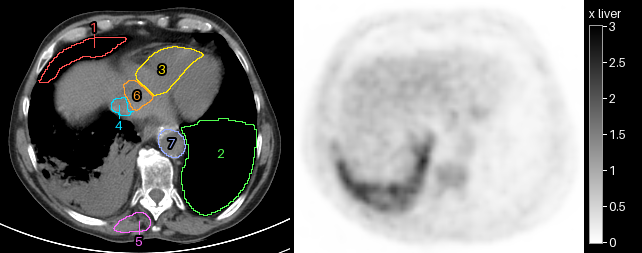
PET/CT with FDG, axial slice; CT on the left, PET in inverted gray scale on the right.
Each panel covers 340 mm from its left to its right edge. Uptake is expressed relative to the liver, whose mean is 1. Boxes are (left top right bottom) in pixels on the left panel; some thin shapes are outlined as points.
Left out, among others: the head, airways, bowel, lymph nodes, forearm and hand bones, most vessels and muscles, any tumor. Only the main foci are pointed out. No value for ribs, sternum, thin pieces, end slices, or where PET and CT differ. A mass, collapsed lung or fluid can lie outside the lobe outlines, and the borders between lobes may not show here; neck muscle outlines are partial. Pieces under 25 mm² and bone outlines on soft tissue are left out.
Level of the lung bases and upper abdomen.
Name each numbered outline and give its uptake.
1: right middle lobe, mean uptake 0.2 times the liver's
2: left lower lobe, mean uptake 0.2 times the liver's
3: right ventricle, mean uptake 0.5 times the liver's
4: inferior vena cava
5: right deep back muscles, mean uptake 0.4 times the liver's
6: right atrium
7: aorta, mean uptake 0.6 times the liver's
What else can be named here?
Liver: (59 63 120 117)
Right lower lobe: (29 81 48 137) and (96 126 108 145)
Left upper lobe: (197 34 256 124); mean uptake 0.1 times the liver's
Myocardium: (167 55 221 119)
Left ventricle: (180 62 215 107)
Left deep back muscles: (161 212 202 232); mean uptake 0.3 times the liver's
Vertebrae (parts of two levels): (141 154 172 204) and (141 202 170 218); mean uptake 1.0 times the liver's
Right ribs: (37 56 47 72) and (24 99 28 116) and (29 147 35 168) and (131 191 140 205) and (69 211 106 225)
Left ribs: (236 52 248 71) and (254 95 259 111) and (257 135 261 157) and (172 190 184 208) and (217 197 243 220)
Increased uptake in the chest, right of the midline covers (42 140 136 210) (peak uptake 2.6 times the liver's mean).